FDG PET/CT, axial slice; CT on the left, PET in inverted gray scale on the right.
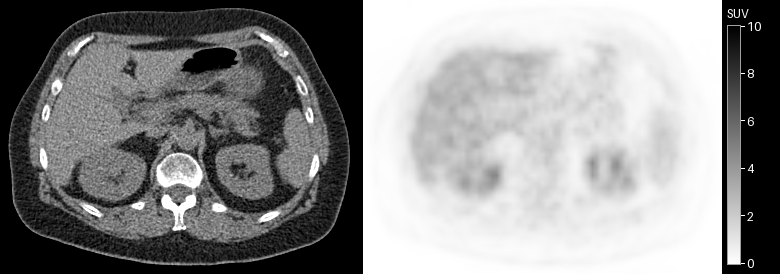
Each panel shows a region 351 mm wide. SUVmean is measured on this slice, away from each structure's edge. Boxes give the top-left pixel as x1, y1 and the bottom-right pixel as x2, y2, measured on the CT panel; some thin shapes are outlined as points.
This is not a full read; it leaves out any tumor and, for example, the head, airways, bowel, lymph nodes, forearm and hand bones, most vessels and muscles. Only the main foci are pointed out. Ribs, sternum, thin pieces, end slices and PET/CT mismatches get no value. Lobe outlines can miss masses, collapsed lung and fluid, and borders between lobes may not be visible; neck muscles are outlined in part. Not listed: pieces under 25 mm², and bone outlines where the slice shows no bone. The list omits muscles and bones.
The slice passes through the abdomen.
Structures:
- Left adrenal gland: x1=208 y1=125 x2=227 y2=137
- Left kidney: x1=216 y1=144 x2=273 y2=198; SUVmean 2.4
- Right kidney: x1=79 y1=147 x2=146 y2=200; SUVmean 2.7
- Liver: x1=47 y1=44 x2=195 y2=184; SUVmean 2.6
- Pancreas: x1=154 y1=93 x2=256 y2=135; SUVmean 1.5
- Spleen: x1=277 y1=108 x2=312 y2=186; SUVmean 1.6
- Stomach: x1=167 y1=45 x2=263 y2=98; SUVmean 1.1
- Aorta: x1=176 y1=127 x2=198 y2=149; SUVmean 1.9
- Inferior vena cava: x1=147 y1=125 x2=166 y2=137
- Portal and splenic vein: x1=142 y1=108 x2=161 y2=117 and x1=197 y1=110 x2=210 y2=120
Increased uptake in or close to the left kidney lies at x1=250 y1=162 x2=255 y2=168; peak SUV 4.2 in this picture. On PET there is increased uptake at x1=126 y1=171 x2=134 y2=182, in or next to the right kidney (peak SUV 4.7 in this picture).